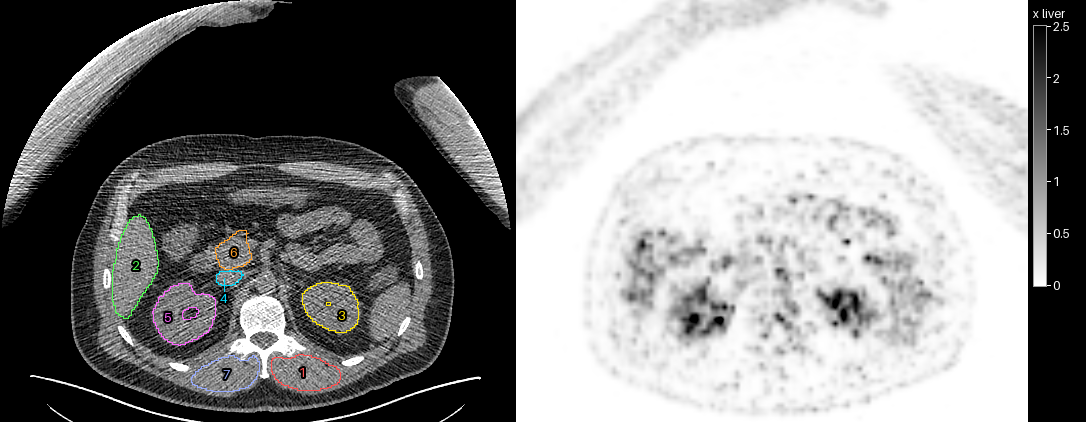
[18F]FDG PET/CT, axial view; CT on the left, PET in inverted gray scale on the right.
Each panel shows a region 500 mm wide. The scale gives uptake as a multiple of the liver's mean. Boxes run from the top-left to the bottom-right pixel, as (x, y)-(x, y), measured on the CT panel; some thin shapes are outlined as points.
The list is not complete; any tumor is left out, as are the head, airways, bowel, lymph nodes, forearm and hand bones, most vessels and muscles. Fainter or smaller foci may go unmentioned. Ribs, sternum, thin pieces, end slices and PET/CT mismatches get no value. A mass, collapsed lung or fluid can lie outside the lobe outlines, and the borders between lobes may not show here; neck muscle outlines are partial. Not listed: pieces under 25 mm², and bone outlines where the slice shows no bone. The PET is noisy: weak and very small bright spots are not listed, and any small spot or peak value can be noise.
Abdomen.
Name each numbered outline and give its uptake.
1: left deep back muscles, mean uptake 0.1 times the liver's
2: liver, here 0.8 times the whole liver's mean
3: left kidney, mean uptake 1.5 times the liver's
4: inferior vena cava, mean uptake 0.5 times the liver's
5: right kidney, mean uptake 1.4 times the liver's
6: pancreas, mean uptake 0.5 times the liver's
7: right deep back muscles, mean uptake 0.1 times the liver's
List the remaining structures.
Spleen: (367, 282)-(410, 342); mean uptake 0.7 times the liver's
Aorta: (255, 273)-(277, 293); mean uptake 0.8 times the liver's
Vertebra: (238, 295)-(293, 377); mean uptake 0.8 times the liver's
Right ribs: (104, 269)-(110, 288) and (120, 328)-(133, 345) and (231, 339)-(242, 350) and (171, 363)-(188, 370)
Left ribs: (415, 263)-(422, 277) and (398, 318)-(410, 334) and (286, 336)-(304, 349) and (341, 357)-(362, 365)
Increased uptake in or close to the left kidney lies at (315, 292)-(325, 308), (324, 308)-(330, 321) and (335, 294)-(342, 311); brightest of these: peak above 2.5 times the liver's mean, the top of the scale. On PET there is increased uptake at (168, 314)-(182, 332) and (196, 317)-(207, 325), in or next to the right kidney (brightest of these: peak above 2.5 times the liver's mean, the top of the scale).